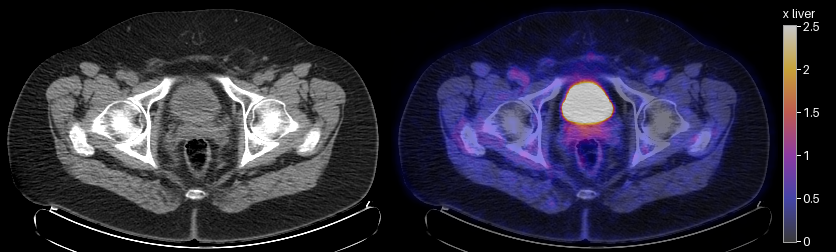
FDG PET/CT, transverse slice; CT on the left, PET fused with CT on the right.
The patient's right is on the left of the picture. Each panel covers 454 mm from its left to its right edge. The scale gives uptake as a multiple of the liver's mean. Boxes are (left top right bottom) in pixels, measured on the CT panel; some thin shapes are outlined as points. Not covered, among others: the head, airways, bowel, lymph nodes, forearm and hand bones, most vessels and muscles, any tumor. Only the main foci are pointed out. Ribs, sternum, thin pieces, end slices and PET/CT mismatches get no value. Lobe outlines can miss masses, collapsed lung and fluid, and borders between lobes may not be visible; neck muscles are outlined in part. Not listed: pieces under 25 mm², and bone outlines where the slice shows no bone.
Pelvic level.
Urinary bladder, (170 80 219 119), peak above 2.5 times the liver's mean, the top of the scale. Left femoral artery at (264 71 273 80). Right femoral artery at (116 71 125 79). The left femoral vein is at (252 74 263 84). The right femoral vein is at (125 72 137 85). Left gluteus maximus, (217 153 327 211), mean uptake 0.3 times the liver's. Right gluteus maximus, outline 64,153 153,182 175,198 175,206 166,212 156,212 108,188 84,181 67,170 62,160, mean uptake 0.4 times the liver's. Right gluteus medius, (52 110 71 143), mean uptake 0.5 times the liver's. Left iliopsoas, (271 73 299 104), mean uptake 0.3 times the liver's. Right iliopsoas, (92 76 119 96), mean uptake 0.4 times the liver's. The left hip bone around the acetabulum is at outline 220,78 227,78 238,88 263,97 247,116 258,134 277,143 275,147 243,166 240,166 246,149 243,110 228,94, mean uptake 0.4 times the liver's. Right hip bone around the acetabulum, outline 165,79 172,80 167,92 149,110 149,151 155,165 152,166 121,151 115,145 133,137 145,120 143,112 129,98 155,88, mean uptake 0.6 times the liver's. Coccyx or lowest sacrum: (187 190 204 198). Left femur (251 98 299 141) and (300 128 319 151): mean uptake 0.1 times the liver's. Right femur, (70 100 141 154), mean uptake 0.3 times the liver's.